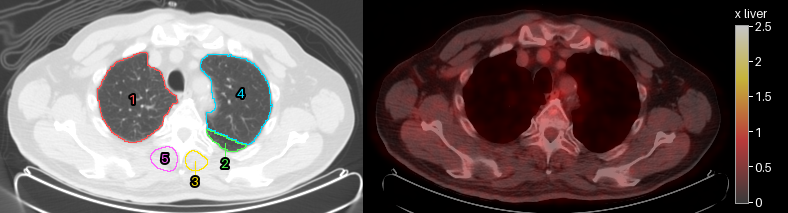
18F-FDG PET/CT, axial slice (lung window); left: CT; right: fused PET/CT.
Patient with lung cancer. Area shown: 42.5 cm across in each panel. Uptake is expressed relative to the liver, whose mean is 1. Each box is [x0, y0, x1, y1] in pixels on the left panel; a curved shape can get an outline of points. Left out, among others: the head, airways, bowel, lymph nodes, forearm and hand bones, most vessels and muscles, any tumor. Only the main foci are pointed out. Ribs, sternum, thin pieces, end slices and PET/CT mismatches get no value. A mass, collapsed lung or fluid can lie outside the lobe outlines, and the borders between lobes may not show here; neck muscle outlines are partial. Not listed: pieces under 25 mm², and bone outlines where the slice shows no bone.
Chest.
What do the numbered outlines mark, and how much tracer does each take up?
1: right upper lobe, mean uptake 0.2 times the liver's
2: left lower lobe
3: left deep back muscles, mean uptake 0.4 times the liver's
4: left upper lobe, mean uptake 0.2 times the liver's
5: right deep back muscles, mean uptake 0.4 times the liver's
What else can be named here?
Left clavicle: [204, 37, 223, 48]
Right clavicle: [151, 26, 178, 44]; mean uptake 0.5 times the liver's
Left scapula: outline 292,131 306,133 307,137 301,143 293,143 282,155 262,168 262,175 270,180 267,184 254,185 242,176 227,180 234,169 261,164 280,154
Right scapula: outline 69,120 74,123 75,134 84,146 102,157 112,155 125,160 132,175 114,162 104,167 100,177 83,174 81,171 95,166 93,157 67,131 55,127 56,122
Sternum: [171, 23, 213, 40]
Vertebrae (parts of two levels): [169, 101, 201, 128] and outline 174,125 179,126 176,136 182,143 194,130 196,137 208,148 209,154 191,148 180,159 179,151 172,145 158,145 157,140 168,135; mean uptake 0.7 times the liver's
Right ribs: [123, 44, 144, 56] and [93, 68, 104, 82] and [88, 95, 95, 109] and [93, 118, 107, 136] and [155, 120, 169, 135]
Left ribs: [229, 41, 251, 58] and [270, 83, 279, 100] and [265, 118, 274, 133] and [199, 126, 212, 147] and [232, 144, 258, 160]